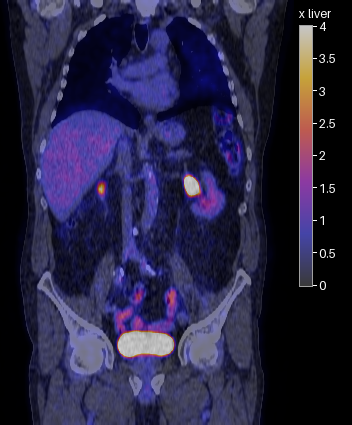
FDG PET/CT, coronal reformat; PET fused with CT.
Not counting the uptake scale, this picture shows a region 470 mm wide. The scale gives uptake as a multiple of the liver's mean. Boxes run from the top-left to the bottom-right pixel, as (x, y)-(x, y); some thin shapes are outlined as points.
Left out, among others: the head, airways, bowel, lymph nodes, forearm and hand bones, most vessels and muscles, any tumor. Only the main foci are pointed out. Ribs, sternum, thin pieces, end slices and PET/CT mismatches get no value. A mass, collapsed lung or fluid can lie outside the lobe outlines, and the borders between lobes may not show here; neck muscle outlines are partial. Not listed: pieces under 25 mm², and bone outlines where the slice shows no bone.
The plane lies in the middle of the trunk.
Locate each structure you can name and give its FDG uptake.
The urinary bladder is at (118, 334)-(171, 358), peak above 4 times the liver's mean, the top of the scale. The left kidney is at (190, 172)-(224, 218), mean uptake 1.2 times the liver's. The liver is at (41, 109)-(133, 221), here 1.0 times the whole liver's mean. Left lower lobe at outline (200, 97) (215, 97) (216, 100) (224, 100) (225, 103) (231, 103) (234, 111) (231, 111) (230, 108) (224, 108) (220, 102) (191, 102) (190, 105) (184, 105) (178, 111) (173, 111) (172, 115) (167, 115) (166, 118) (158, 118) (161, 112) (170, 112) (171, 109) (176, 109) (179, 103) (187, 103) (188, 100) (199, 100). Right lower lobe, (53, 91)-(138, 127), mean uptake 0.4 times the liver's. Right middle lobe (66, 78)-(117, 99): mean uptake 0.3 times the liver's. Left upper lobe, outline (176, 19) (184, 19) (189, 25) (197, 28) (201, 34) (204, 34) (205, 40) (213, 47) (214, 53) (215, 50) (214, 58) (218, 59) (220, 66) (220, 68) (219, 65) (216, 66) (216, 71) (219, 78) (224, 75) (226, 90) (219, 83) (219, 78) (215, 71) (211, 72) (213, 75) (211, 77) (208, 71) (203, 71) (201, 74) (202, 69) (199, 65) (195, 65) (195, 74) (190, 75) (191, 83) (189, 80) (188, 83) (184, 84) (185, 87) (191, 87) (191, 93) (188, 94) (191, 99) (188, 99) (187, 102) (181, 102) (181, 84) (184, 83) (181, 80) (181, 59) (175, 44) (167, 33) (167, 28) and (206, 87)-(209, 93), mean uptake 0.4 times the liver's. Right upper lobe, (68, 16)-(131, 80), mean uptake 0.2 times the liver's. Pancreas: (173, 150)-(191, 161). Stomach, (150, 122)-(185, 146), mean uptake 0.7 times the liver's. Left atrium, (130, 78)-(169, 108), mean uptake 0.8 times the liver's. Aorta (141, 162)-(157, 233) and (151, 31)-(168, 46): mean uptake 0.8 times the liver's. Left iliac artery at (143, 266)-(154, 274) and (181, 309)-(185, 318). The right iliac artery is at (113, 269)-(122, 286) and (111, 306)-(115, 311). The left common iliac vein is at (130, 250)-(146, 271). Left external iliac vein at (177, 312)-(185, 324). Right common iliac vein at (122, 247)-(131, 261). The right iliac vein is at (103, 303)-(108, 315). The inferior vena cava is at (117, 137)-(134, 246). The portal and splenic vein is at (167, 153)-(172, 158). Pulmonary artery (126, 56)-(165, 77): mean uptake 0.7 times the liver's. Left gluteus medius, (235, 291)-(249, 349), mean uptake 0.2 times the liver's. Right gluteus medius, (37, 303)-(51, 358), mean uptake 0.3 times the liver's. The left gluteus minimus is at (225, 300)-(238, 352), mean uptake 0.2 times the liver's. The right gluteus minimus is at (47, 300)-(64, 349), mean uptake 0.3 times the liver's. Left iliopsoas outline (172, 256) (177, 256) (183, 262) (200, 297) (204, 297) (205, 294) (217, 294) (230, 278) (234, 278) (231, 290) (224, 302) (220, 302) (201, 321) (194, 321) (193, 324) (189, 321) (186, 303) (182, 299) (173, 277) and (210, 359)-(226, 396): mean uptake 0.3 times the liver's. The right iliopsoas is at outline (105, 256) (110, 256) (111, 259) (111, 280) (97, 327) (92, 327) (88, 321) (80, 318) (76, 311) (72, 311) (66, 302) (63, 302) (60, 294) (66, 294) (67, 297) (89, 297) (95, 275) and (71, 378)-(83, 399), mean uptake 0.3 times the liver's. Left ilium and acetabulum, outline (239, 269) (242, 269) (248, 275) (250, 283) (244, 283) (239, 293) (230, 303) (217, 340) (201, 340) (191, 350) (190, 355) (187, 349) (185, 365) (181, 365) (178, 358) (181, 337) (187, 328) (190, 328) (191, 325) (197, 325) (198, 322) (204, 322) (227, 299) (230, 291) (233, 290), mean uptake 0.3 times the liver's. Left pubic bone (151, 375)-(164, 393): mean uptake 0.2 times the liver's. The right ilium and acetabulum are at outline (45, 272) (49, 272) (53, 290) (62, 302) (72, 312) (75, 312) (76, 316) (87, 322) (88, 325) (93, 325) (94, 328) (98, 328) (99, 331) (105, 334) (112, 347) (112, 368) (107, 368) (105, 365) (104, 352) (103, 355) (100, 355) (94, 349) (86, 349) (85, 346) (80, 346) (79, 349) (75, 349) (72, 346) (69, 331) (64, 324) (60, 309) (44, 290) (39, 290) (38, 284), mean uptake 0.4 times the liver's. Right pubic bone at (129, 375)-(140, 393). The left clavicle is at (192, 0)-(199, 5). Right clavicle at (91, 0)-(101, 5). Left femur, (189, 341)-(217, 368), mean uptake 0.2 times the liver's. Right femur (70, 344)-(102, 374): mean uptake 0.3 times the liver's. The left humerus is at (229, 0)-(256, 11), mean uptake 0.2 times the liver's. Right humerus, (35, 0)-(64, 18), mean uptake 0.2 times the liver's. Vertebrae (parts of two levels) (121, 0)-(128, 2) and (135, 0)-(158, 11) and (143, 12)-(148, 15): mean uptake 0.5 times the liver's. The right ribs are at (94, 12)-(104, 24) and (78, 31)-(85, 40) and (69, 50)-(73, 55) and (63, 66)-(67, 74) and (61, 81)-(65, 86) and (58, 94)-(61, 99) and (50, 109)-(55, 121) and (40, 141)-(44, 152) and (37, 169)-(40, 177) and (41, 197)-(46, 208). Left ribs at (189, 19)-(199, 27) and (208, 34)-(214, 43) and (219, 53)-(223, 58) and (223, 66)-(228, 74) and (228, 81)-(232, 90) and (232, 97)-(236, 105) and (238, 116)-(242, 127) and (247, 147)-(251, 158) and (246, 181)-(251, 190).
On PET there is increased uptake at (184, 175)-(200, 196), in or next to the left kidney (peak above 4 times the liver's mean, the top of the scale).
There is also increased uptake at (169, 291)-(173, 305) and (119, 312)-(127, 318) (brightest of these: peak uptake 2.3 times the liver's mean), outside the named organs. Uptake is also increased at (97, 181)-(104, 193) (peak uptake 3.9 times the liver's mean).